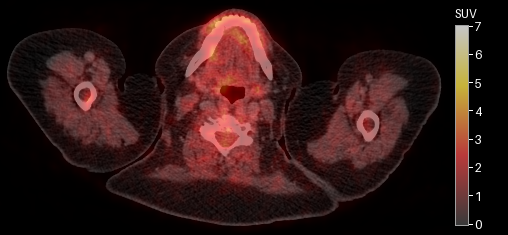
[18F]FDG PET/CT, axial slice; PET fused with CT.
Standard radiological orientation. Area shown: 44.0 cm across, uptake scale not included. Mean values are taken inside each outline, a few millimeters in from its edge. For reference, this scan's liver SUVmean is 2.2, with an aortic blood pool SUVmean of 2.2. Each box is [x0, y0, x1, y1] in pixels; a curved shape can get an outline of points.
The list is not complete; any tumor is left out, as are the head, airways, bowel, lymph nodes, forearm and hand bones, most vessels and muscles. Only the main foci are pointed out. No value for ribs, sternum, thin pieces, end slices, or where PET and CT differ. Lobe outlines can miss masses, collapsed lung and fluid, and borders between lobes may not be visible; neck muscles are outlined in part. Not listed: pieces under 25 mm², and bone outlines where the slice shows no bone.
Level of the middle cervical spine.
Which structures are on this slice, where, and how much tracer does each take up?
Left humerus, [357, 110, 378, 141], SUVmean 1.5. Right humerus [74, 81, 95, 110]: SUVmean 1.6. The cervical vertebra is at [199, 118, 252, 155].
Focal uptake at the level of the middle of the neck, over 4 cm in front of the spine, near the midline, at [206, 16, 251, 32]: peak SUV 3.9 in this picture. A focus of increased uptake lies at the level of the middle of the neck, over 4 cm in front of the spine, at [231, 28, 247, 44]; peak SUV 3.6 in this picture. Focal uptake at the level of the middle of the neck, over 4 cm in front of the spine, at [209, 47, 216, 60]: peak SUV 3.6 in this picture. There is a focus of increased uptake at the level of the middle of the neck, near the midline, in front of the spine (peak SUV 3.4 in this picture), at [218, 75, 233, 91].